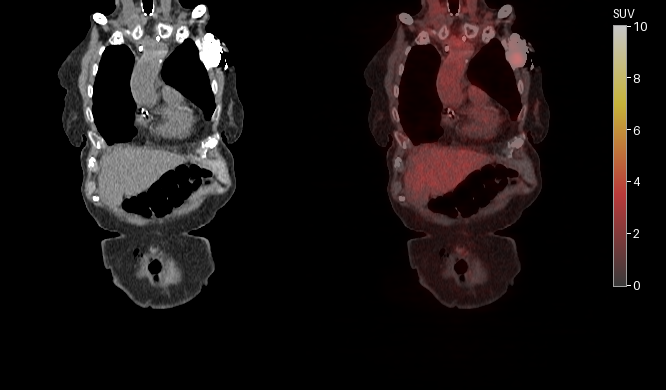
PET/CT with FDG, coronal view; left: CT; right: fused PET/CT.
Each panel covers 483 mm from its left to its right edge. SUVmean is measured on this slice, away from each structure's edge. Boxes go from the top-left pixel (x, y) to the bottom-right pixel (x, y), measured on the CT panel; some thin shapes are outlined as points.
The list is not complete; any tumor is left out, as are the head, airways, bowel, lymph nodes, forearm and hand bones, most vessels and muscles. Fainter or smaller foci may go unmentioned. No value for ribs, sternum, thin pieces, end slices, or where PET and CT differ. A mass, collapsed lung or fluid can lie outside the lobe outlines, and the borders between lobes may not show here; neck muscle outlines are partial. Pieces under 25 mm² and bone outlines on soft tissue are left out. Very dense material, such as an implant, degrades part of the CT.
The plane lies in the front part of the trunk.
On this slice:
Liver: (98, 146) to (183, 205); SUVmean 1.9
Right middle lobe: (92, 101) to (136, 143); SUVmean 0.4
Left upper lobe: (162, 39) to (214, 117); SUVmean 0.4
Right upper lobe: (93, 45) to (134, 106); SUVmean 0.4
Left thyroid lobe: (153, 7) to (157, 18)
Right thyroid lobe: (137, 7) to (146, 23)
Right ventricle: (159, 97) to (193, 134); SUVmean 1.4
Aorta: (131, 47) to (160, 104); SUVmean 1.9
Pulmonary artery: (162, 86) to (175, 96)
Left clavicle: (158, 24) to (171, 38) and (192, 6) to (204, 18); SUVmean 0.8
Right clavicle: (93, 13) to (105, 23) and (132, 24) to (141, 38); SUVmean 0.6
Right ribs: (109, 32) to (122, 44) and (99, 47) to (103, 55) and (93, 66) to (97, 74) and (88, 86) to (91, 96) and (87, 109) to (92, 121) and (88, 131) to (98, 143)
Left ribs: (177, 28) to (187, 42) and (195, 41) to (199, 46) and (203, 62) to (208, 70) and (212, 81) to (216, 93) and (210, 107) to (218, 119)